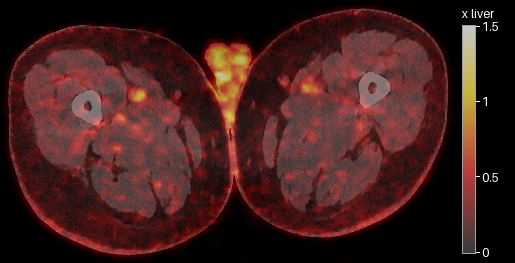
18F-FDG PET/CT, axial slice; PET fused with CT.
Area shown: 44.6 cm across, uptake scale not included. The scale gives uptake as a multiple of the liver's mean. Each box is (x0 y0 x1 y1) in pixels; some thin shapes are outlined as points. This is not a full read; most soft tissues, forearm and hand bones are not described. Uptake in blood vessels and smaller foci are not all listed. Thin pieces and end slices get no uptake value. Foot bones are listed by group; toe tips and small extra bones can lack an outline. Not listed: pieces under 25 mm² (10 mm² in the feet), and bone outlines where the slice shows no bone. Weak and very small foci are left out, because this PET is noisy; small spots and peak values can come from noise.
Thigh level.
Structures:
- Left femur: (359 71 390 107); mean uptake 0.1 times the liver's
- Right femur: (71 88 101 124); mean uptake 0.1 times the liver's
Focal uptake between the thighs, at (208 48 247 101): peak above 1.5 times the liver's mean, the top of the scale.